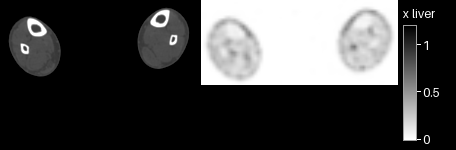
PET/CT with FDG, axial slice (bone window); left: CT; right: PET, darker meaning more uptake.
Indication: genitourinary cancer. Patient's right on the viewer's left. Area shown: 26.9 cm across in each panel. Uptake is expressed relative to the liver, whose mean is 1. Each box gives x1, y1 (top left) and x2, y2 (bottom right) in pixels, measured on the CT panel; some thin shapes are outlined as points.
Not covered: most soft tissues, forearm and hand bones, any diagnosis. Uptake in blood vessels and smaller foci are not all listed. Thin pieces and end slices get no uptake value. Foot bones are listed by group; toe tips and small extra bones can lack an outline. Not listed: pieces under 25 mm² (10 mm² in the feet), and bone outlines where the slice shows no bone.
The slice passes through the lower legs.
[{"structure": "left fibula", "location": "x1=169 y1=34 x2=177 y2=45"}, {"structure": "right fibula", "location": "x1=20 y1=43 x2=29 y2=54"}, {"structure": "left tibia", "location": "x1=150 y1=9 x2=169 y2=28", "uptake": "mean uptake 0.1 times the liver's"}, {"structure": "right tibia", "location": "x1=26 y1=17 x2=46 y2=37", "uptake": "mean uptake 0.2 times the liver's"}]